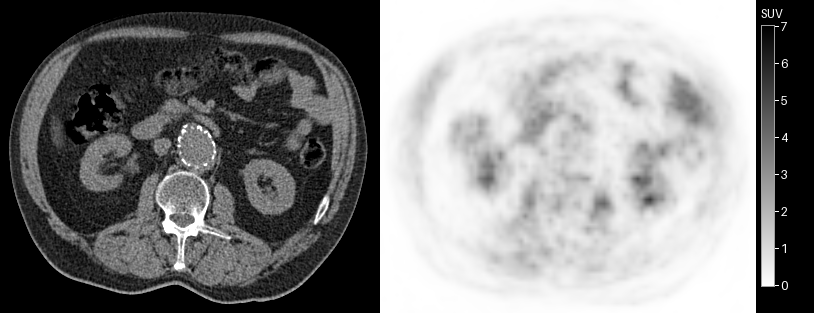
PET/CT with FDG, axial slice; CT on the left, PET in inverted gray scale on the right.
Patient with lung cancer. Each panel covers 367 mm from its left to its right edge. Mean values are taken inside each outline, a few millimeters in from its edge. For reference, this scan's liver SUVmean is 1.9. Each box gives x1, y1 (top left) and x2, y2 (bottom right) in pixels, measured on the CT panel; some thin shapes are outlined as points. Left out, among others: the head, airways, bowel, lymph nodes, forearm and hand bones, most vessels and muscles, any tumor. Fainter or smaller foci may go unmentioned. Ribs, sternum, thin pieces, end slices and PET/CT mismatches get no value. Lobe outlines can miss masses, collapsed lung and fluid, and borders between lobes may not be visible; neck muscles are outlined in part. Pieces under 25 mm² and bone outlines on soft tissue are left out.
Abdomen.
[{"structure": "left kidney", "location": "x1=244 y1=158 x2=295 y2=214", "uptake": "SUVmean about 2.2, above the liver"}, {"structure": "right kidney", "location": "x1=79 y1=135 x2=130 y2=191", "uptake": "SUVmean about 1.8, similar to the liver"}, {"structure": "liver", "location": "x1=54 y1=129 x2=58 y2=139"}, {"structure": "pancreas", "location": "x1=174 y1=106 x2=186 y2=111"}, {"structure": "aorta", "location": "x1=177 y1=123 x2=215 y2=166", "uptake": "SUVmean about 1.4, below the liver"}, {"structure": "inferior vena cava", "location": "x1=154 y1=138 x2=170 y2=154", "uptake": "SUVmean about 1.4, below the liver"}, {"structure": "left deep back muscles", "location": "x1=188 y1=237 x2=266 y2=282", "uptake": "SUVmean about 0.9"}, {"structure": "right deep back muscles", "location": "x1=99 y1=232 x2=173 y2=274", "uptake": "SUVmean about 1.3"}, {"structure": "left psoas", "location": "x1=213 y1=184 x2=232 y2=223", "uptake": "SUVmean about 2.7"}, {"structure": "right psoas", "location": "x1=137 y1=178 x2=153 y2=217", "uptake": "SUVmean about 2.2"}, {"structure": "vertebra", "location": "outline 178,171 194,174 205,183 208,202 202,222 230,237 199,230 196,235 186,236 182,246 184,267 181,268 174,267 177,236 166,233 163,222 167,219 178,228 185,228 195,219 188,213 166,215 155,201 157,186 166,176", "uptake": "SUVmean about 1.5"}, {"structure": "left rib", "location": "x1=314 y1=195 x2=329 y2=222"}]
Increased uptake in or close to the left kidney lies at x1=255 y1=177 x2=266 y2=183 and x1=264 y1=196 x2=273 y2=203; brightest of these: peak SUV 5.4 in this picture. Increased uptake in or close to the right kidney lies at x1=105 y1=176 x2=111 y2=180; peak SUV 4.4 in this picture.